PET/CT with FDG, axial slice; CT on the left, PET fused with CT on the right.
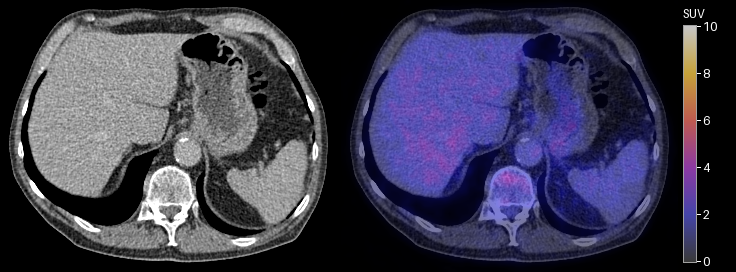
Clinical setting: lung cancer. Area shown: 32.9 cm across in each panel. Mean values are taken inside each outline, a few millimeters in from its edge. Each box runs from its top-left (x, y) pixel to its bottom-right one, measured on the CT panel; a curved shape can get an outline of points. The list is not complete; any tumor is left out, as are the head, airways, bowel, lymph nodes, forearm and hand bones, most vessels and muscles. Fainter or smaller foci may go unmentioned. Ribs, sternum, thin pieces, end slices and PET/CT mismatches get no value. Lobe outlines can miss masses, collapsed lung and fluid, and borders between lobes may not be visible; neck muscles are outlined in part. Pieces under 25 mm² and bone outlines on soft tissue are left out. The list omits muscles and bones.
Lower chest and upper abdomen.
Anatomy and uptake:
Liver: (27, 31) to (191, 196); SUVmean 2.2
Left lower lobe: outline (200, 177) (200, 192) (206, 209) (227, 227) (246, 231) (246, 233) (224, 232) (217, 229) (207, 219) (198, 201) (197, 185)
Right lower lobe: outline (32, 94) (25, 120) (29, 158) (40, 178) (67, 196) (84, 200) (111, 199) (124, 186) (132, 162) (144, 154) (153, 154) (143, 176) (139, 201) (125, 219) (111, 224) (95, 223) (54, 203) (30, 178) (24, 164) (21, 133); SUVmean 0.5
Spleen: (227, 140) to (307, 223); SUVmean 1.8
Stomach: (177, 31) to (257, 155); SUVmean 1.4
Aorta: (174, 139) to (200, 166); SUVmean 2.0
Inferior vena cava: (127, 127) to (151, 143); SUVmean 1.9